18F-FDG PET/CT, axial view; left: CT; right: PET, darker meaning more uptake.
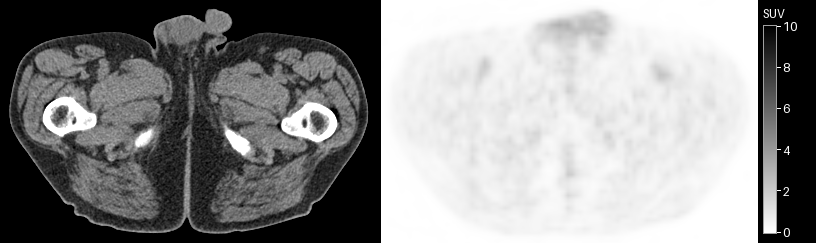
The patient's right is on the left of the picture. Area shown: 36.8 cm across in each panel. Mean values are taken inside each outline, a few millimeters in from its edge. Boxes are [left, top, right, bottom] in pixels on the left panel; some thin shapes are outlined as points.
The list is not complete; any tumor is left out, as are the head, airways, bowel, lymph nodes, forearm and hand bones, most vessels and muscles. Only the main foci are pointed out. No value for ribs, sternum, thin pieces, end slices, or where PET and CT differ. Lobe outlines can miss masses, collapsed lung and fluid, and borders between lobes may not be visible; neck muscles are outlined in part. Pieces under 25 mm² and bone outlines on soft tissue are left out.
The slice passes through the pelvis.
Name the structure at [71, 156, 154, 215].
Right gluteus maximus, mean SUV 0.7.
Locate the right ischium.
At [135, 129, 151, 145].
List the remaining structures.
Left ischiopubic ramus and ischium: [225, 126, 250, 155]
Left gluteus maximus: [217, 157, 316, 218]; mean SUV 0.6
Right femur: [43, 96, 95, 135]; mean SUV 0.8
Left femur: [282, 102, 336, 141]; mean SUV 0.8